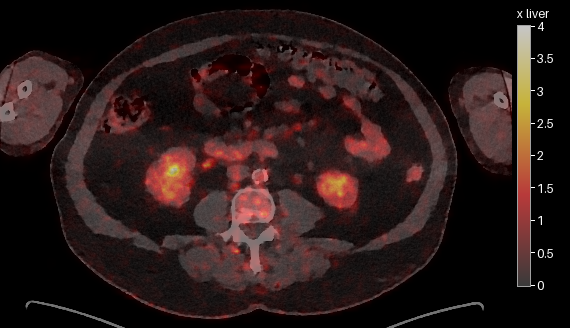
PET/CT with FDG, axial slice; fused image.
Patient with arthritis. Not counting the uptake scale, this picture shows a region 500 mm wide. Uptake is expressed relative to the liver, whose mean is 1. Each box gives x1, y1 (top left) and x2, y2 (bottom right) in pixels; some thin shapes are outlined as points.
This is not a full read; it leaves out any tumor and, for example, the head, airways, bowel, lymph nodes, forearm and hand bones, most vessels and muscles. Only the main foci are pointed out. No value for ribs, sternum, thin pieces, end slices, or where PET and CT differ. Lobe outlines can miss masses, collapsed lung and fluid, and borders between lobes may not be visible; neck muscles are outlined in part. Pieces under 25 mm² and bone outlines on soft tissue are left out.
Abdomen.
Anatomy and uptake:
Left kidney: x1=318 y1=172 x2=357 y2=207; about 1.7 x liver
Right kidney: x1=146 y1=146 x2=194 y2=205; about 1.5 x liver
Aorta: x1=252 y1=169 x2=268 y2=182
IVC: x1=227 y1=165 x2=248 y2=180; about 0.8 x liver
Left paraspinal muscles: x1=263 y1=241 x2=323 y2=286; about 0.3 x liver
Right paraspinal muscles: x1=183 y1=244 x2=248 y2=286; about 0.3 x liver
Left psoas muscle: x1=280 y1=190 x2=316 y2=231; about 0.2 x liver
Right psoas muscle: x1=195 y1=192 x2=227 y2=229; about 0.1 x liver
Vertebra: x1=224 y1=189 x2=274 y2=273; about 1.0 x liver
On PET there is increased uptake at x1=327 y1=177 x2=345 y2=195, in or next to the left kidney (up to 2.5 x liver). Increased uptake in or close to the right kidney lies at x1=163 y1=183 x2=168 y2=191 and x1=165 y1=163 x2=184 y2=177; brightest of these: up to 3.9 x liver.